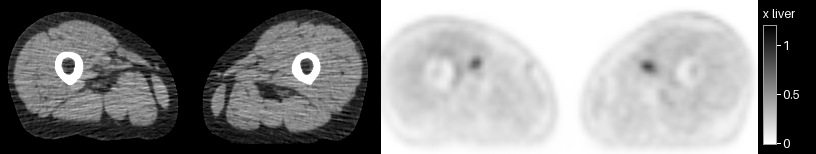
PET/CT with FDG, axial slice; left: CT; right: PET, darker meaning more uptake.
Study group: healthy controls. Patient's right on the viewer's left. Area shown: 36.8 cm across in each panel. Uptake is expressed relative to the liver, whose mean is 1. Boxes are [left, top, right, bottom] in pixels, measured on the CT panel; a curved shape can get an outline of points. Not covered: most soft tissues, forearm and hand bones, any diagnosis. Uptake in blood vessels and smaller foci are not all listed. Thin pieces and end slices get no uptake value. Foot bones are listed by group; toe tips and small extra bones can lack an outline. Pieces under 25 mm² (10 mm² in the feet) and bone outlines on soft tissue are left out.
The slice passes through the thighs.
On this slice:
- Left femur: [292, 52, 319, 84]; mean uptake 0.2 times the liver's
- Right femur: [55, 51, 82, 85]; mean uptake 0.2 times the liver's